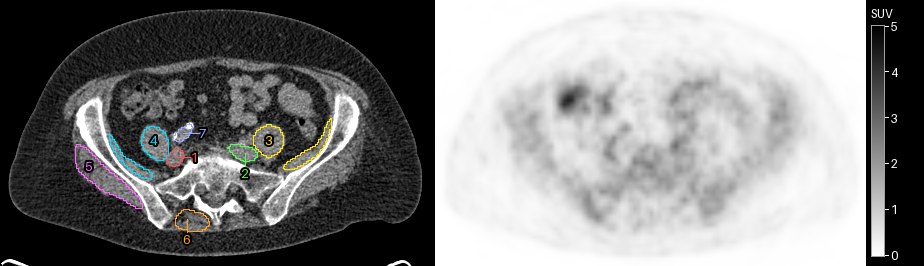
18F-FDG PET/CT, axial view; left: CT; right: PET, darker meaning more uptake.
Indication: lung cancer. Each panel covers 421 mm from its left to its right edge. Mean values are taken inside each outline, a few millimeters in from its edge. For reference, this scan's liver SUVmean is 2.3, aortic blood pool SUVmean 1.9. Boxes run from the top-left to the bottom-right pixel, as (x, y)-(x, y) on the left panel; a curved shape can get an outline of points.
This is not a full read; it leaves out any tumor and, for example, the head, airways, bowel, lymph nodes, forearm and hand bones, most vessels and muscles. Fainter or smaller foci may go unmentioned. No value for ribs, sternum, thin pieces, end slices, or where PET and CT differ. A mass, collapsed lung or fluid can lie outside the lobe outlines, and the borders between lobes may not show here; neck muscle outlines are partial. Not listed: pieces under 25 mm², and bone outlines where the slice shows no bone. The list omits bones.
Pelvic level.
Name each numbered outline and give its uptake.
1: right iliac vein, SUVmean about 1.9, below the liver
2: left iliac vein, SUVmean about 1.9, below the liver
3: left psoas and iliacus, SUVmean about 1.0
4: right psoas and iliacus, SUVmean about 0.9
5: right gluteus medius, SUVmean about 0.8
6: right deep back muscles, SUVmean about 0.8
7: right iliac artery
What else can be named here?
Left deep back muscles: (224, 212)-(259, 231); SUVmean about 0.8
Left gluteus medius: outline (358, 133) (359, 157) (348, 177) (316, 197) (293, 203) (295, 193) (307, 178) (342, 152); SUVmean about 0.8
Further areas of uptake in the abdomen or pelvis: (129, 97)-(137, 104); peak SUV 4.3 in this picture.